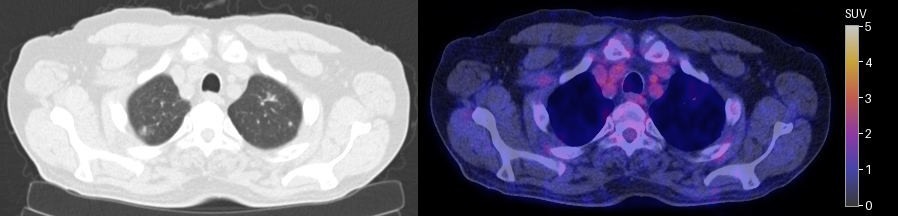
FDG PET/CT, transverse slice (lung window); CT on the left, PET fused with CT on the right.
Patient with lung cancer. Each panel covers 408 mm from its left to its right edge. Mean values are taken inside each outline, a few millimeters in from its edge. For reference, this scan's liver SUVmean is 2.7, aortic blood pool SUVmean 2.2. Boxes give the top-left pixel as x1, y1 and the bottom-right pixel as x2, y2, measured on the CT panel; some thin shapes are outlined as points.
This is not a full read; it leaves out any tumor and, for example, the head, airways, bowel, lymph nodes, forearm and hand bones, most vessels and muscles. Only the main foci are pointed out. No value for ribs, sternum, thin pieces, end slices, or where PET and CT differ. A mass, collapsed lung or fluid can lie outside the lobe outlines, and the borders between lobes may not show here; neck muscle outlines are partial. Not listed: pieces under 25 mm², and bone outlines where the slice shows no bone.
Level of the thoracic inlet.
[{"structure": "left upper lobe", "location": "x1=228 y1=74 x2=302 y2=150", "uptake": "SUVmean about 0.7, well below the liver"}, {"structure": "right upper lobe", "location": "x1=127 y1=74 x2=190 y2=145", "uptake": "SUVmean about 0.7, well below the liver"}, {"structure": "left deep back muscles", "location": "x1=211 y1=151 x2=245 y2=174", "uptake": "SUVmean about 0.8"}, {"structure": "right deep back muscles", "location": "x1=169 y1=148 x2=202 y2=173", "uptake": "SUVmean about 0.8"}, {"structure": "left clavicle", "location": "x1=223 y1=41 x2=247 y2=61", "uptake": "SUVmean about 1.3"}, {"structure": "right clavicle", "location": "x1=181 y1=38 x2=206 y2=59", "uptake": "SUVmean about 1.3"}, {"structure": "left scapula", "location": "outline 355,122 368,123 370,127 353,140 345,155 333,166 336,181 333,187 323,188 317,179 306,175 295,175 285,181 286,176 299,167 327,163 339,156 349,143", "uptake": "SUVmean about 0.8"}, {"structure": "right scapula", "location": "outline 56,107 71,115 83,143 139,162 142,165 140,173 138,175 110,158 97,156 90,162 91,180 77,177 79,156 68,132 50,117", "uptake": "SUVmean about 0.8"}, {"structure": "sternum", "location": "x1=221 y1=36 x2=232 y2=45"}, {"structure": "vertebrae (parts of two levels)", "location": "x1=191 y1=101 x2=222 y2=119 and x1=177 y1=123 x2=239 y2=154", "uptake": "SUVmean about 1.3"}, {"structure": "right ribs", "location": "x1=138 y1=58 x2=168 y2=84 and x1=112 y1=106 x2=126 y2=131 and x1=168 y1=118 x2=191 y2=142 and x1=129 y1=145 x2=163 y2=157"}, {"structure": "left ribs", "location": "x1=260 y1=61 x2=285 y2=82 and x1=303 y1=100 x2=317 y2=124 and x1=224 y1=119 x2=240 y2=141 and x1=274 y1=145 x2=307 y2=161"}]